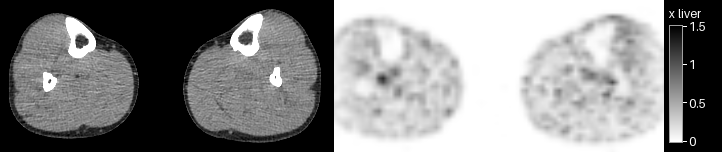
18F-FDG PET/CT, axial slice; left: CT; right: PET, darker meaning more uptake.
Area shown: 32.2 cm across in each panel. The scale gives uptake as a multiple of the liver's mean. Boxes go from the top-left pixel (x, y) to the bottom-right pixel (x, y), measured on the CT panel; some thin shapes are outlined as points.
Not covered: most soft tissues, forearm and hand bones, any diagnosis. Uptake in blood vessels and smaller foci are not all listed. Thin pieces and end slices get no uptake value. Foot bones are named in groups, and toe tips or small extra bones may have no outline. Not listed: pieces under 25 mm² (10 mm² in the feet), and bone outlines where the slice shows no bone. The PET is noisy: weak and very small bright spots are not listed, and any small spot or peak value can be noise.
The slice passes through the lower legs.
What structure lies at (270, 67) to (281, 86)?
Left fibula.
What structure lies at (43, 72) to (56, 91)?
Right fibula.
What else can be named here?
Right tibia: (65, 17) to (95, 58); mean uptake 0.3 times the liver's
Left tibia: (230, 14) to (262, 56); mean uptake 0.3 times the liver's